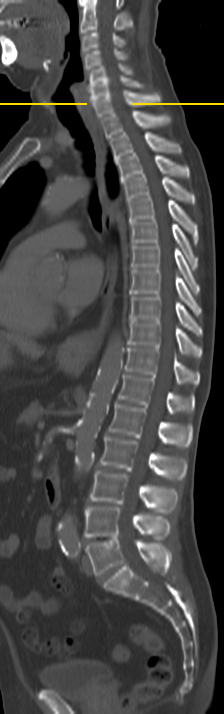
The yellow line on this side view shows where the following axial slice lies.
The line crosses the C7 vertebral body.
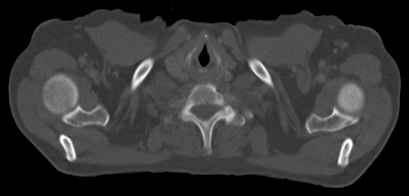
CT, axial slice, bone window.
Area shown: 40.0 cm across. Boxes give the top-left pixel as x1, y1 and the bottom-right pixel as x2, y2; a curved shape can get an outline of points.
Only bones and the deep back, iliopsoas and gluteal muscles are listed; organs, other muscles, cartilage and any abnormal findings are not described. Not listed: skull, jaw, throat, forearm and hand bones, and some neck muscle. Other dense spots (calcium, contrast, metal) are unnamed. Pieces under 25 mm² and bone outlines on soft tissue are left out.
C7: outline 199,84 215,86 223,96 224,105 231,107 226,109 231,120 219,118 212,126 211,152 205,151 201,130 195,122 179,117 180,106 169,105 172,99 184,104 184,99 and x1=227 y1=96 x2=234 y2=100. Part of T1: x1=227 y1=109 x2=244 y2=125. The left rib 1 is at x1=245 y1=112 x2=252 y2=117. Left clavicle: x1=248 y1=57 x2=273 y2=88. Right clavicle: x1=130 y1=57 x2=154 y2=91. Left humerus: x1=334 y1=82 x2=365 y2=113. Right humerus at x1=42 y1=73 x2=79 y2=116. Left scapula at outline 334,105 346,112 359,113 358,119 342,131 353,143 344,166 337,162 342,136 328,131 309,132 306,128 306,121 312,113 328,116. Right scapula: x1=59 y1=103 x2=108 y2=127 and x1=59 y1=134 x2=76 y2=161. The left paraspinal muscles are at x1=215 y1=124 x2=241 y2=154. Right paraspinal muscles at x1=170 y1=124 x2=198 y2=151.